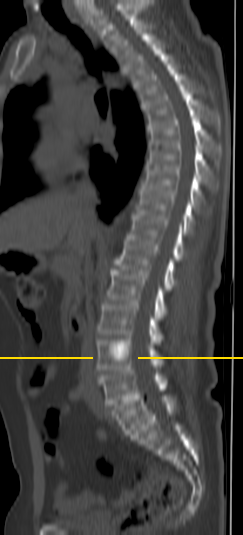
Sagittal CT along the spine; the yellow line, broken over the vertebra, marks the level of the next picture.
Level: L3.
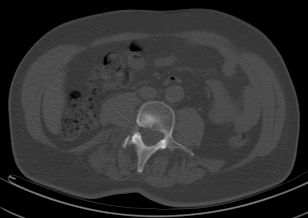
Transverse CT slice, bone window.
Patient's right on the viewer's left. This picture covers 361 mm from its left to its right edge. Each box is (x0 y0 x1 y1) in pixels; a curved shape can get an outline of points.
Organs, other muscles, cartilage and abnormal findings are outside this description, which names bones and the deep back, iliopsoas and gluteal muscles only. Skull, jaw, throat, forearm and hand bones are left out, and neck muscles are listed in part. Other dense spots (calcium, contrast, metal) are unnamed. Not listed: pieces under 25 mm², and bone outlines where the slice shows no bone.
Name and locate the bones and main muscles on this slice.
| Structure | Location |
|---|---|
| L3 vertebra | outline 148,102 157,102 172,111 171,138 192,154 177,147 158,148 145,161 142,170 138,171 137,148 129,143 132,137 138,133 144,145 153,146 166,136 163,131 141,126 136,122 141,106 |
| part of L4 | (123 136 129 146) |
| left deep back muscles | (147 155 200 187) |
| right deep back muscles | (90 140 134 178) |
| left psoas | (177 109 202 145) |
| right psoas | (100 94 137 124) |